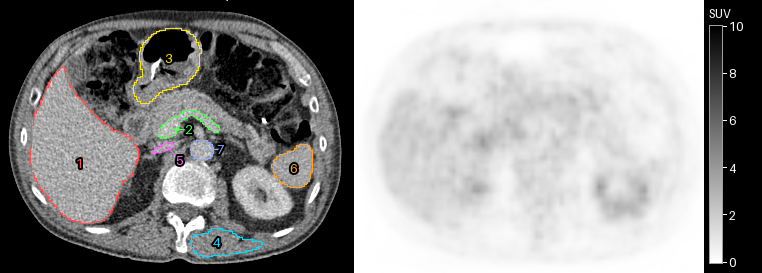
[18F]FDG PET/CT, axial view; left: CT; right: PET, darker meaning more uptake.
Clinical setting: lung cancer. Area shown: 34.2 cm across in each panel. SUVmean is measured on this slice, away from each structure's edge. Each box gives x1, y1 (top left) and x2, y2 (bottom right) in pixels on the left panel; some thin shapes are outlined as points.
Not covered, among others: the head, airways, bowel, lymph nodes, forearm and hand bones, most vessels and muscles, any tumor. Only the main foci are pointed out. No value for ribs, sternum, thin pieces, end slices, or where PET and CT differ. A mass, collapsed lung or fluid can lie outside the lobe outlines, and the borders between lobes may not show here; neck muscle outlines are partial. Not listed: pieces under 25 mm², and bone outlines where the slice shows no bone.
Abdomen.
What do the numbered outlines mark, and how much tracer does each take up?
1: liver, SUVmean 1.7
2: portal and splenic vein, SUVmean 1.8
3: stomach, SUVmean 0.7
4: left deep back muscles, SUVmean 0.4
5: inferior vena cava
6: spleen
7: aorta, SUVmean 1.7
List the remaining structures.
Left adrenal gland: x1=227 y1=136 x2=244 y2=147
Right adrenal gland: x1=143 y1=153 x2=155 y2=158
Gallbladder: x1=63 y1=57 x2=85 y2=86; SUVmean 1.0
Left kidney: x1=233 y1=165 x2=292 y2=218; SUVmean 2.1
Pancreas: outline 183,88 206,94 231,117 243,125 250,125 259,136 266,134 275,145 275,152 260,163 248,149 246,136 225,132 209,116 196,109 185,109 171,116 158,128 158,136 154,135 148,114 160,97; SUVmean 1.8
Right deep back muscles: x1=111 y1=222 x2=173 y2=252; SUVmean 0.4
Left psoas: x1=216 y1=185 x2=226 y2=213
Right psoas: x1=153 y1=191 x2=159 y2=206
Vertebrae (parts of two levels): x1=162 y1=165 x2=213 y2=204 and x1=170 y1=216 x2=198 y2=250 and x1=197 y1=216 x2=204 y2=229
Right ribs: x1=30 y1=88 x2=39 y2=103 and x1=22 y1=128 x2=25 y2=144 and x1=33 y1=187 x2=45 y2=203 and x1=86 y1=228 x2=107 y2=232
Left ribs: x1=300 y1=76 x2=309 y2=84 and x1=310 y1=96 x2=318 y2=110 and x1=320 y1=136 x2=326 y2=149 and x1=310 y1=182 x2=319 y2=201 and x1=274 y1=228 x2=292 y2=235